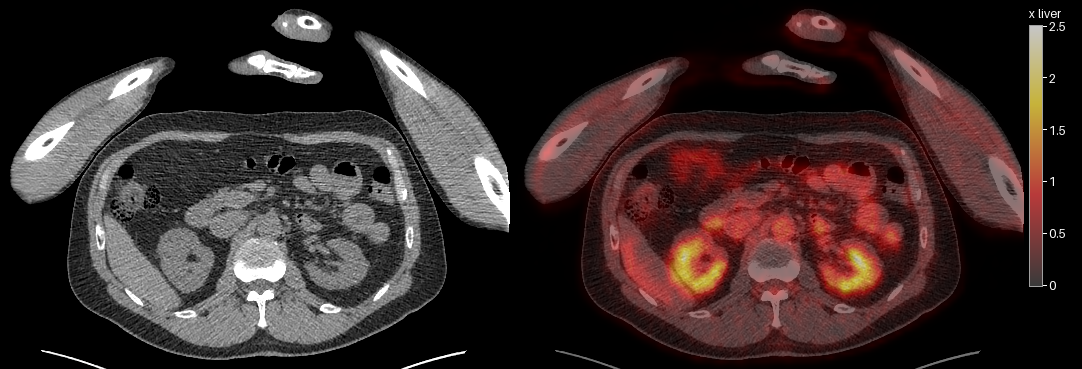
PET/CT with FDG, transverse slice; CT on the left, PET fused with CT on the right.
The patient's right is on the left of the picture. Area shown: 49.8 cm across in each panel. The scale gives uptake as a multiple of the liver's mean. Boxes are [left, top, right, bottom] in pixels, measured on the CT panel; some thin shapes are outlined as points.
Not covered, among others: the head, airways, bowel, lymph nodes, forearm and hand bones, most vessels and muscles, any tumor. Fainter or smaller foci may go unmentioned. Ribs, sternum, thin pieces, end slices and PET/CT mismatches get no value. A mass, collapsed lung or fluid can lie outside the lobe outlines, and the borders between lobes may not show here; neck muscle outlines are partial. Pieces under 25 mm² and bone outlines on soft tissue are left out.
The slice passes through the abdomen.
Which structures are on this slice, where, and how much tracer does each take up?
The left kidney is at [303, 238, 368, 290], about 1.4 x liver. The right kidney is at [159, 229, 213, 291], about 1.3 x liver. Liver [104, 214, 183, 311]: here 0.6 times the whole liver's mean. The pancreas is at [208, 188, 255, 208], about 0.5 x liver. Aorta, [257, 214, 282, 239], about 1.0 x liver. IVC, [210, 212, 244, 237], about 0.8 x liver. Left paraspinal muscles [267, 298, 345, 340]: about 0.2 x liver. Right paraspinal muscles [173, 304, 257, 343]: about 0.2 x liver. Left psoas muscle at [287, 263, 301, 285]. Right psoas muscle, [218, 264, 235, 292], about 0.2 x liver. Vertebra, [235, 263, 285, 282] and outline 266,290 272,293 272,297 265,301 265,311 263,312 265,325 261,326 259,325 259,318 261,317 259,316 258,303 247,298 250,292 261,295, about 0.3 x liver. The right ribs are at [96, 226, 104, 248] and [125, 289, 141, 305] and [175, 310, 194, 317]. The left ribs are at [406, 227, 412, 246] and [375, 284, 388, 299] and [321, 304, 340, 312].
Increased uptake in or close to the left kidney lies at [339, 255, 350, 268]; up to 2.4 x liver. Increased uptake in or close to the right kidney lies at [168, 253, 172, 261]; up to 2.3 x liver.